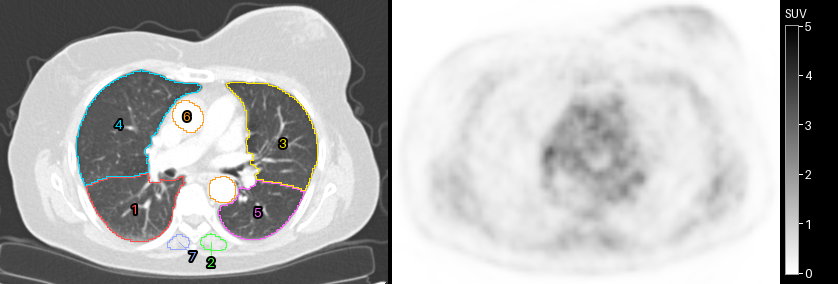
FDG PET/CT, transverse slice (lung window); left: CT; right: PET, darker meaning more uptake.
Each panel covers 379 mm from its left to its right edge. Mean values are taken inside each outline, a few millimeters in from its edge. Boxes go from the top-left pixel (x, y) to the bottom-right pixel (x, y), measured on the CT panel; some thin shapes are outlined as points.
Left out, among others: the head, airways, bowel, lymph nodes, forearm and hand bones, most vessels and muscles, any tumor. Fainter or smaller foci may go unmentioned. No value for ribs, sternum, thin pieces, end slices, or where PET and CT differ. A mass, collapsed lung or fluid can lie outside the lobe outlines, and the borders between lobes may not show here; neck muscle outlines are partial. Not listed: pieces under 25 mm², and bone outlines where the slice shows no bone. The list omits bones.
Chest.
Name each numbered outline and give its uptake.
1: right lower lobe, SUVmean 0.5
2: left deep back muscles, SUVmean 1.4
3: left upper lobe, SUVmean 0.4
4: right upper lobe, SUVmean 0.4
5: left lower lobe, SUVmean 0.4
6: aorta, SUVmean 1.8
7: right deep back muscles, SUVmean 1.1
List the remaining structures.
Pulmonary artery: outline (223, 97) (231, 100) (232, 112) (222, 133) (189, 164) (155, 170) (153, 157) (197, 136) (203, 130) (210, 103) and (246, 176) to (254, 185); SUVmean 1.9